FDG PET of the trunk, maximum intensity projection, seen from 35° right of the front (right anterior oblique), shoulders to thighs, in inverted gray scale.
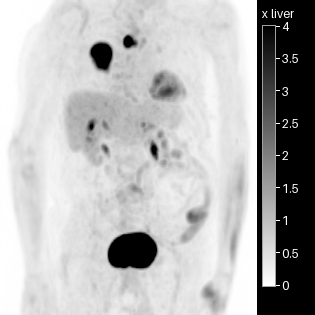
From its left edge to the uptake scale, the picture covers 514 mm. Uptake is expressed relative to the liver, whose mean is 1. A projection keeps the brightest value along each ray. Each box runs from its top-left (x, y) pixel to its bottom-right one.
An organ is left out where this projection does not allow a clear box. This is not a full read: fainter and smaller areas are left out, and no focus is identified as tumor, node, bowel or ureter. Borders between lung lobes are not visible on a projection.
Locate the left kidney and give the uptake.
At (133, 114) to (172, 173); peak uptake 2.5 times the liver's mean.
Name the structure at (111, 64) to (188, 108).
Heart, peak uptake 3.2 times the liver's mean.
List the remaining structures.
Urinary bladder: (105, 232) to (159, 270); peak above 4 times the liver's mean, the top of the scale
Right kidney: (74, 112) to (114, 173); peak above 4 times the liver's mean, the top of the scale
Liver: (63, 90) to (169, 153); projected value about 1.1 x the liver's mean
Focal uptake in the chest, right of the midline, at (122, 34) to (138, 50): peak above 4 times the liver's mean, the top of the scale. Increased uptake in the right lung field, in or next to the right upper lobe covers (89, 43) to (113, 73) (peak above 4 times the liver's mean, the top of the scale).
Further areas of uptake project over the abdomen or pelvis at (186, 212) to (199, 223); peak uptake 2.6 times the liver's mean.